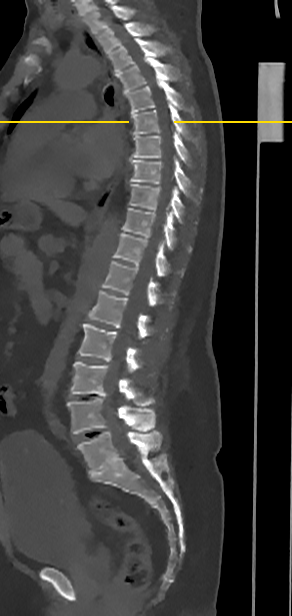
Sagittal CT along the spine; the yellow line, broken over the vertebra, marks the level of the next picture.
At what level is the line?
The line runs through the body of T6.
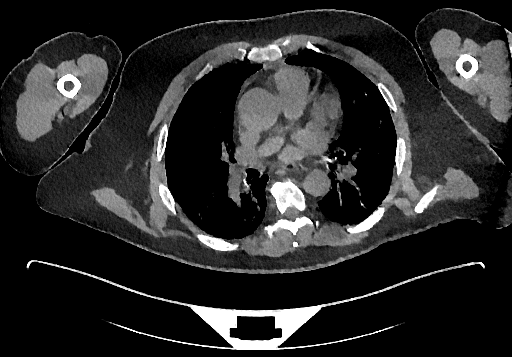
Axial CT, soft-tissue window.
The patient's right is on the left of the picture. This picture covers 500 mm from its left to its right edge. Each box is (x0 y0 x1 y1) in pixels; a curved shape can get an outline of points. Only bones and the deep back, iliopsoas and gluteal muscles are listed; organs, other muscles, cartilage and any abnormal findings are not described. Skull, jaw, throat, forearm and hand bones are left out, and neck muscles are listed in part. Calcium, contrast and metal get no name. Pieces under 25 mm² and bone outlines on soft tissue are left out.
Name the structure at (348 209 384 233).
Left 6th rib.
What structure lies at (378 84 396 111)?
Left 4th rib.
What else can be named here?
Right deep back muscles: (258 229 291 251)
Left 5th rib: (395 140 405 174)
Left scapula: (418 189 435 210)
Sternum: (249 44 280 59)
Left deep back muscles: (298 227 333 245)
Right humerus: (55 73 79 96)
Right 5th rib: (160 186 176 214)
T6 vertebra: (273 183 306 211) and (276 218 309 236)
Right 4th rib: (157 126 166 160)
Right 6th rib: (198 235 237 250)
Left humerus: (457 53 478 76)